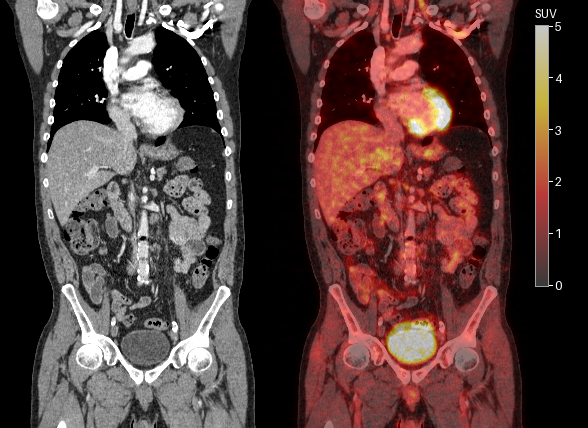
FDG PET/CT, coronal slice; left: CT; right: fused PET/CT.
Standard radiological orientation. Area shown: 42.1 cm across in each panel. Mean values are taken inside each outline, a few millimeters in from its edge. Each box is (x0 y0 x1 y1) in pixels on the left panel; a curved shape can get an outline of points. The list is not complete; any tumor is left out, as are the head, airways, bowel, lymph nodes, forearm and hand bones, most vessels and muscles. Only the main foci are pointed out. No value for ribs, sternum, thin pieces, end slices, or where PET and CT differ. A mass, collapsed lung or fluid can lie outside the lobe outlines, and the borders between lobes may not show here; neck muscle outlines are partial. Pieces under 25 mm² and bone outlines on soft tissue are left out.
The plane lies in the middle of the trunk.
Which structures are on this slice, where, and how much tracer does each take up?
Outlined structures:
Urinary bladder: (121 330 168 363); peak over SUV 5, where the scale ends
Liver: (46 120 136 225); SUVmean about 2.0
Left lower lobe: (191 124 221 135) and (156 136 164 145)
Right lower lobe: outline 81,112 106,114 109,121 103,123 87,118 71,120 54,131 47,148 52,125
Right middle lobe: (53 86 106 123); SUVmean about 0.6, well below the liver
Left upper lobe: (153 26 218 125); SUVmean about 0.5, well below the liver
Right upper lobe: (56 29 106 90); SUVmean about 0.5, well below the liver
Pancreas: (156 166 166 179)
Stomach: (145 142 178 160); SUVmean about 2.2, similar to the liver
Myocardium: outline 162,91 166,91 178,99 183,108 183,117 180,123 172,130 161,134 153,134 143,128 144,121 151,126 161,126 166,124 173,115 171,106 166,100 160,98; over SUV 5, where the scale ends
Left atrium: (123 86 157 119); SUVmean about 1.9, similar to the liver
Right atrium: (108 99 129 124); SUVmean about 1.6, below the liver
Left ventricle: (144 97 172 125); SUVmean about 2.6, above the liver
Aorta: (137 210 147 276) and (120 36 153 62); SUVmean about 1.8, similar to the liver
Left iliac artery: (171 321 177 331)
Left common iliac artery: (144 277 150 283)
Right common iliac artery: (137 277 143 285)
Right iliac artery: (111 316 115 325)
Left external iliac or femoral vein: (169 330 177 340)
Right iliac vein: (110 326 117 336)
Inferior vena cava: (116 121 136 158) and (126 264 134 273) and (121 166 128 173); SUVmean about 1.5, below the liver
Portal and splenic vein: (92 166 99 171) and (150 174 153 179)
Pulmonary artery: (121 60 150 79); SUVmean about 1.9, similar to the liver
Left gluteus medius: (221 305 237 349); SUVmean about 1.2
Right gluteus medius: (52 307 66 340); SUVmean about 1.1
Left gluteus minimus: (212 309 225 355); SUVmean about 0.9
Right gluteus minimus: (65 299 76 338); SUVmean about 1.0
Left iliopsoas: (174 289 215 338) and (201 364 216 385); SUVmean about 0.9
Right iliopsoas: (77 296 108 334) and (71 369 84 385); SUVmean about 0.8
Left ilium, acetabulum and pubic bone: outline 222,285 227,287 230,293 218,307 211,320 207,333 208,344 198,345 188,355 187,353 185,362 180,366 174,366 171,363 167,364 148,383 145,380 146,371 161,365 167,360 170,352 179,341 183,341 196,332 201,320 214,303 218,288; SUVmean about 1.4
Right ilium, acetabulum and pubic bone: outline 67,283 72,285 75,297 89,320 93,331 108,337 117,347 123,359 135,369 141,371 142,379 139,383 135,383 122,363 117,361 111,365 107,364 103,351 101,353 95,347 82,341 82,330 76,313 71,302 61,290 62,286; SUVmean about 1.5
Left clavicle: (160 5 170 14)
Right clavicle: (90 4 100 14)
Left femur: (188 348 211 371); SUVmean about 0.5
Right femur: (76 344 102 369) and (57 420 66 427); SUVmean about 0.6
Left humerus: (214 2 222 10)
Right humerus: (37 0 57 18); SUVmean about 0.9
Right ribs: (87 22 100 30) and (69 39 75 45) and (57 60 61 66) and (53 80 56 85) and (50 99 54 106) and (48 116 53 123) and (43 132 48 139) and (41 153 46 161) and (43 178 47 186) and (47 209 52 218)
Left ribs: (162 22 173 29) and (187 39 194 44) and (201 56 205 64) and (208 77 213 83) and (214 92 217 100) and (216 110 221 118) and (221 127 225 135) and (226 146 230 155) and (226 172 230 179) and (228 200 231 208)
Increased uptake in or close to the urinary bladder lies at (121 322 166 361); peak over SUV 5, where the scale ends.